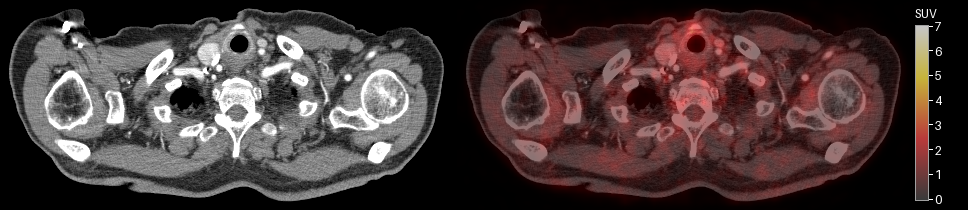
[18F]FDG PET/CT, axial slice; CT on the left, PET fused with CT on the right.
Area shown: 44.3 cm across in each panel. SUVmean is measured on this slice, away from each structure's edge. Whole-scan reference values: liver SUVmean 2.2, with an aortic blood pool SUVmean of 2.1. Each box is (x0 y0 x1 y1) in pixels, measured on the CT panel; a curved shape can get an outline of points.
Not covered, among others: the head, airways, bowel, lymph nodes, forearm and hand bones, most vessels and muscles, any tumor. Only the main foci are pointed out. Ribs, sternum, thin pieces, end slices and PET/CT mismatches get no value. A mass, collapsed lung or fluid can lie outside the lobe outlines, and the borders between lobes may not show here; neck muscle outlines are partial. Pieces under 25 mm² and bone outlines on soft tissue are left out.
Level of the thoracic inlet.
Right upper lobe: (170 87 202 109). Right thyroid lobe at (205 43 218 63). The left deep back muscles are at (243 128 271 156), SUVmean 0.6. Right deep back muscles (201 131 231 156): SUVmean 0.8. Left clavicle (277 36 303 62): SUVmean 0.7. Right clavicle (145 50 172 86): SUVmean 0.7. The left humerus is at (360 69 408 123), SUVmean 0.5. Right humerus, (45 70 93 130), SUVmean 0.5. Left scapula, (330 106 379 129) and (368 142 391 162), SUVmean 0.7. The right scapula is at (94 93 127 129) and (57 139 89 161), SUVmean 0.8. The vertebrae (parts of three levels) are at (224 79 249 84) and (215 87 259 156) and (261 123 276 135) and (200 127 217 141), SUVmean 1.7. The right ribs are at (166 79 180 89) and (154 105 168 121) and (180 123 202 136). Left ribs: (292 73 306 84) and (255 91 260 97) and (301 100 316 115).